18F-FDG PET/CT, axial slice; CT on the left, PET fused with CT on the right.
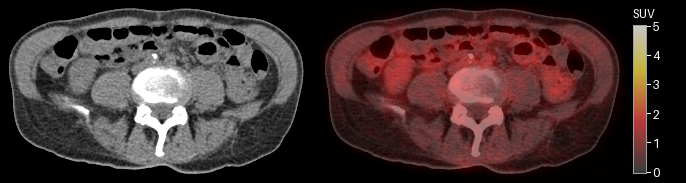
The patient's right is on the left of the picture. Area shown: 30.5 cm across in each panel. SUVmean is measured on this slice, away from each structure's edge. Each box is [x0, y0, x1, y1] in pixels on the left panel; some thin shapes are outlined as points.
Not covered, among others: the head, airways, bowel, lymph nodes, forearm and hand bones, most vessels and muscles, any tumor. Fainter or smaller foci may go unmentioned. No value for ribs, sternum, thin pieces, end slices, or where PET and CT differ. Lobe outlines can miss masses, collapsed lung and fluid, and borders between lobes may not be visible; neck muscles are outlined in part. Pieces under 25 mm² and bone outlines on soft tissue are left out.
Level of the iliac crests.
| Structure | Location | Uptake |
|---|---|---|
| right kidney | [69, 62, 93, 92] | SUVmean 1.6 |
| left common iliac artery | [166, 54, 176, 64] | - |
| right common iliac artery | [145, 54, 156, 64] | - |
| left deep back muscles | [169, 122, 230, 159] | SUVmean 0.6 |
| right deep back muscles | [92, 120, 154, 159] | SUVmean 0.6 |
| left psoas | [192, 68, 222, 106] | SUVmean 0.8 |
| right psoas | [91, 70, 131, 104] | SUVmean 0.9 |
| right ilium | [63, 97, 88, 116] | - |
| vertebrae (parts of two levels) | [132, 68, 177, 102] and [134, 105, 150, 121] and [172, 107, 187, 121] and outline 146,114 161,125 174,114 184,122 175,122 165,131 162,155 155,153 160,136 158,131 147,122 141,122 | - |